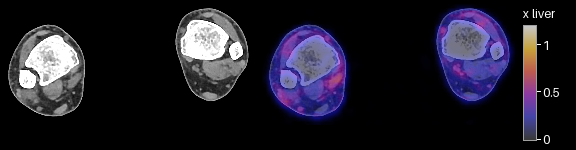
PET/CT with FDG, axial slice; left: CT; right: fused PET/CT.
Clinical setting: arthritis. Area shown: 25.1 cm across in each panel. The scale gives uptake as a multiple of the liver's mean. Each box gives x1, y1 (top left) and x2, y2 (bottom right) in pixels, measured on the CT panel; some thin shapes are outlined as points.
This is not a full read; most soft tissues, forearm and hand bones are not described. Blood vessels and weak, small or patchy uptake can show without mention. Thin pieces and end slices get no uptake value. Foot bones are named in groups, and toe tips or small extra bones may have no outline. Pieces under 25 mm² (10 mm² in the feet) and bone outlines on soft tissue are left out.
The slice passes through the lower legs.
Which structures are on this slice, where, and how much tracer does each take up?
[{"structure": "left fibula", "location": "x1=229 y1=42 x2=242 y2=58"}, {"structure": "right fibula", "location": "x1=19 y1=70 x2=38 y2=87", "uptake": "mean uptake 0.2 times the liver's"}, {"structure": "left tibia", "location": "x1=182 y1=19 x2=228 y2=59", "uptake": "mean uptake 0.1 times the liver's"}, {"structure": "right tibia", "location": "x1=25 y1=34 x2=78 y2=84", "uptake": "mean uptake 0.1 times the liver's"}]